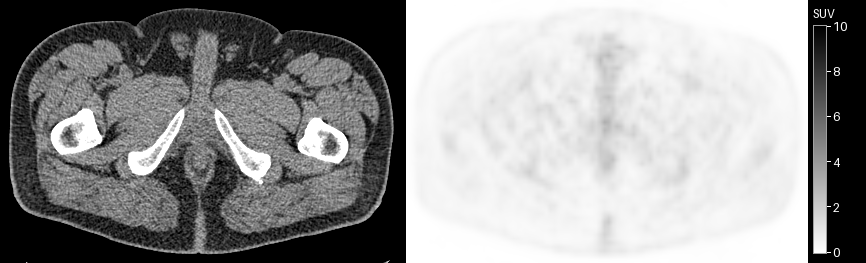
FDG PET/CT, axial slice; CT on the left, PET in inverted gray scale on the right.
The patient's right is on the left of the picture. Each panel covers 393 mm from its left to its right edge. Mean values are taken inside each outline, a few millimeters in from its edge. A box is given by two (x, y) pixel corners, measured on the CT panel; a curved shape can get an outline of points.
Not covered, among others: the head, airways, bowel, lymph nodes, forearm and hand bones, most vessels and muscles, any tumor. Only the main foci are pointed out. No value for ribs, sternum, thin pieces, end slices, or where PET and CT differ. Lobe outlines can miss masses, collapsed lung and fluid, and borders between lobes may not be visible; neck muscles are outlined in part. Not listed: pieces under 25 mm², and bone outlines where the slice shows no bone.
The slice passes through the pelvis.
Structures:
- Left gluteus maximus: (225, 171)-(358, 230); mean SUV 0.6
- Right gluteus maximus: (40, 160)-(176, 228); mean SUV 0.5
- Left iliopsoas muscle: (306, 103)-(315, 114)
- Right iliopsoas muscle: (89, 98)-(97, 109)
- Left ischiopubic ramus and ischium: outline (214, 109) (224, 115) (233, 133) (246, 147) (270, 157) (270, 165) (261, 182) (243, 173) (215, 123); mean SUV 1.0
- Right ischiopubic ramus and ischium: outline (182, 109) (181, 125) (159, 162) (148, 173) (134, 173) (129, 166) (129, 154) (153, 146); mean SUV 0.9
- Left femur: (298, 117)-(348, 163); mean SUV 0.6
- Right femur: (50, 109)-(100, 154); mean SUV 0.7